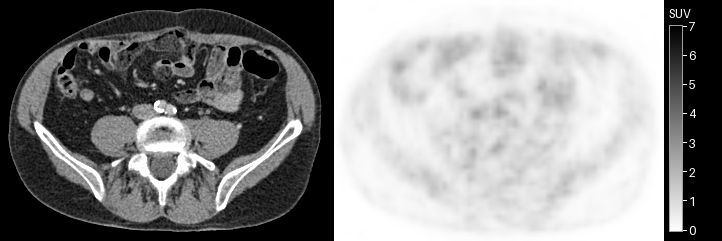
18F-FDG PET/CT, axial view; left: CT; right: PET, darker meaning more uptake.
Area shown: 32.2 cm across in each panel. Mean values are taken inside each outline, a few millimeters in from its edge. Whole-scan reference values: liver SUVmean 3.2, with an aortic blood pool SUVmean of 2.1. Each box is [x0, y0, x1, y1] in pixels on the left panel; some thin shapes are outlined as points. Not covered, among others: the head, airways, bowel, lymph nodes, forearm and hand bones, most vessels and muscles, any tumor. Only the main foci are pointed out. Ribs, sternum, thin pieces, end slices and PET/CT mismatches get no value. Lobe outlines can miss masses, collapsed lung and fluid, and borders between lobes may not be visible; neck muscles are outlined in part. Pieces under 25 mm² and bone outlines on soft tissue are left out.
Lower abdomen, at the iliac crests.
The left common iliac artery is at [166, 105, 176, 115]. The right common iliac artery is at [154, 100, 165, 112]. Inferior vena cava: [134, 105, 151, 116]. The left deep back muscles are at [171, 180, 211, 221], SUVmean 0.7. Right deep back muscles [108, 176, 156, 219]: SUVmean 0.7. Left gluteus medius, outline 286,143 291,143 287,159 267,178 234,196 238,183, SUVmean 0.7. Right gluteus medius, outline 43,146 47,146 58,159 71,166 87,185 81,187 61,175 49,162, SUVmean 0.9. Left psoas, [192, 119, 236, 155], SUVmean 1.0. Left iliopsoas at [231, 160, 239, 165]. Right psoas [94, 116, 134, 153]: SUVmean 0.9. The right iliacus is at [78, 156, 91, 162]. The left ilium is at outline 292,119 301,122 301,132 246,173 234,185 225,206 215,209 221,179 261,157, SUVmean 1.2. Right ilium outline 35,120 69,156 99,174 104,185 104,196 100,201 83,176 55,155 40,138 35,130: SUVmean 1.1. The vertebrae (parts of two levels) are at [140, 119, 179, 132] and outline 160,142 182,143 183,150 208,160 214,167 209,169 197,162 196,165 188,165 186,169 184,164 178,164 180,153 177,150 148,150 149,146 and [129, 153, 147, 169] and [112, 159, 122, 165] and [135, 163, 148, 176] and [177, 165, 185, 173] and outline 175,171 179,173 176,181 168,186 165,202 160,204 157,186 149,179 148,173 158,182 162,182, SUVmean 1.3.